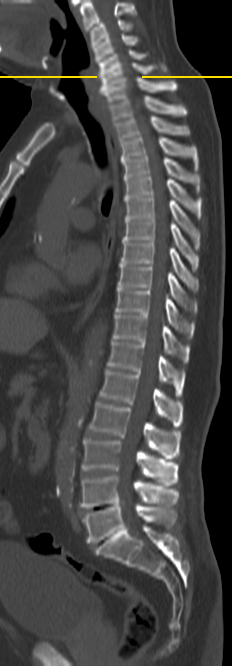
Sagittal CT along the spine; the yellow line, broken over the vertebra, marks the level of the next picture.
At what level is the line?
The line crosses the C6 vertebral body.
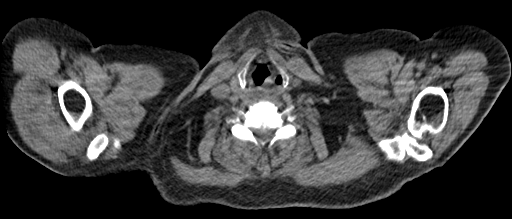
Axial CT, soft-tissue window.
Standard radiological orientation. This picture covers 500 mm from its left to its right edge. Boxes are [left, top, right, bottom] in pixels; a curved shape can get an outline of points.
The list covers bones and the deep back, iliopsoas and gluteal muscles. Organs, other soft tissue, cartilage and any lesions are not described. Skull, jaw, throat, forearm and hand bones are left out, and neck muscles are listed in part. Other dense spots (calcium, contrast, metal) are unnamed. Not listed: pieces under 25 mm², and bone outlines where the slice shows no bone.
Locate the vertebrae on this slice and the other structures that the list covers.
Anatomy:
- C6 vertebra: [237, 102, 291, 128] and [269, 133, 291, 145] and [237, 133, 256, 143] and [228, 118, 239, 121] and [288, 116, 294, 121]
- Part of C7: [232, 122, 251, 135] and [277, 124, 294, 134]
- Left clavicle: [378, 136, 405, 159]
- Right clavicle: [114, 139, 119, 147]
- Left humerus: [408, 87, 447, 139]
- Right humerus: [58, 80, 91, 131]
- Left scapula: [401, 131, 431, 161]
- Right scapula: [87, 134, 108, 159]
- Left deep back muscles (part): [272, 139, 305, 169]
- Right deep back muscles (part): [218, 141, 254, 172]